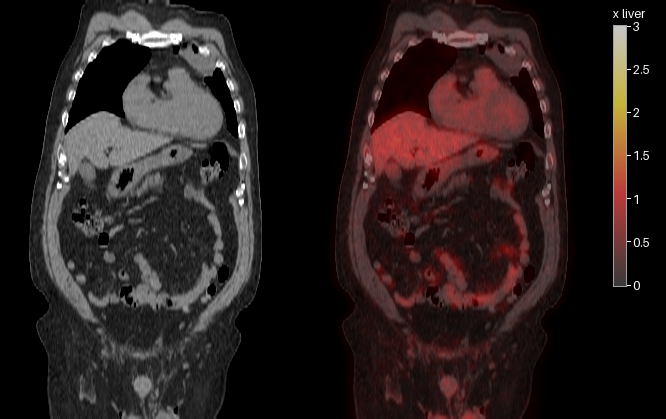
FDG PET/CT, coronal view; CT on the left, PET fused with CT on the right.
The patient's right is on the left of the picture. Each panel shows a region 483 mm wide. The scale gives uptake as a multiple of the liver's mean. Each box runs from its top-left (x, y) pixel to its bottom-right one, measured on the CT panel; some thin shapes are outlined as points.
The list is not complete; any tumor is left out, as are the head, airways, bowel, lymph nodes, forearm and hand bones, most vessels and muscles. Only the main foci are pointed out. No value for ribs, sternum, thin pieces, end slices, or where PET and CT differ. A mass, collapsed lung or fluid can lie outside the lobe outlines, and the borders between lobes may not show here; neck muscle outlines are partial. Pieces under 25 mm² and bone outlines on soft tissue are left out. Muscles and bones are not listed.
The plane lies in the front part of the trunk.
Anatomy and uptake:
Gallbladder: (79, 163) to (95, 180); mean uptake 0.6 times the liver's
Liver: (67, 113) to (170, 174); mean uptake on this slice 0.9 times the whole liver's mean
Right lower lobe: (67, 125) to (70, 127)
Right middle lobe: (69, 78) to (130, 124); mean uptake 0.2 times the liver's
Left upper lobe: outline (216, 69) (221, 72) (229, 91) (229, 99) (232, 100) (237, 125) (236, 137) (236, 134) (231, 133) (230, 128) (227, 127) (227, 116) (221, 100) (217, 99) (216, 94) (205, 80) (205, 78) (212, 78) and (174, 47) to (178, 52); mean uptake 0.2 times the liver's
Right upper lobe: (80, 41) to (150, 80); mean uptake 0.2 times the liver's
Pancreas: (137, 175) to (160, 193)
Stomach: outline (171, 144) (180, 144) (181, 147) (188, 147) (191, 150) (185, 162) (176, 162) (175, 165) (163, 165) (162, 168) (156, 168) (155, 171) (147, 171) (136, 181) (134, 187) (130, 187) (129, 190) (122, 187) (120, 181) (113, 177) (114, 172) (120, 169) (121, 166) (128, 166) (129, 163) (139, 163) (140, 159) (145, 159) (146, 156) (151, 156) (152, 153) (159, 153) (160, 150) (163, 150) (164, 147) (170, 147); mean uptake 0.6 times the liver's
Myocardium: (175, 88) to (223, 140); mean uptake 0.4 times the liver's
Right atrium: (122, 75) to (153, 127); mean uptake 0.6 times the liver's
Left ventricle: (188, 97) to (217, 133); mean uptake 0.6 times the liver's
Right ventricle: (146, 75) to (194, 133); mean uptake 0.6 times the liver's
Pulmonary artery: (169, 69) to (183, 74)